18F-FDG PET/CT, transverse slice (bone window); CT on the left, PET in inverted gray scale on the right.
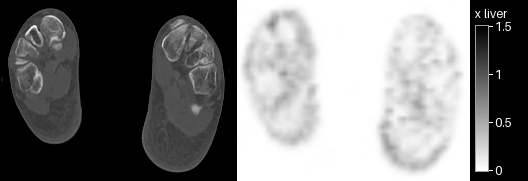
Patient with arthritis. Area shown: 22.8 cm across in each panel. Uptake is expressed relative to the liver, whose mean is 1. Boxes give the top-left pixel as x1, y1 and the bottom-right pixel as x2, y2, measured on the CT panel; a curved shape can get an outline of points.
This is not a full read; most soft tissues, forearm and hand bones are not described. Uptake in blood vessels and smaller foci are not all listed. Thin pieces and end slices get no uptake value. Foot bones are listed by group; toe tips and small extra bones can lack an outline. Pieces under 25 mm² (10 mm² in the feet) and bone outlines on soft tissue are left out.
Ankle or foot level.
Anatomy and uptake:
Left metatarsal bones: x1=193 y1=26 x2=203 y2=34 and x1=173 y1=18 x2=183 y2=26
Right metatarsal bones: x1=15 y1=14 x2=64 y2=66; mean uptake 0.2 times the liver's
Left tarsal bones: x1=162 y1=21 x2=217 y2=97 and x1=188 y1=103 x2=201 y2=117; mean uptake 0.1 times the liver's
Right tarsal bones: x1=16 y1=58 x2=43 y2=94 and x1=53 y1=44 x2=61 y2=51